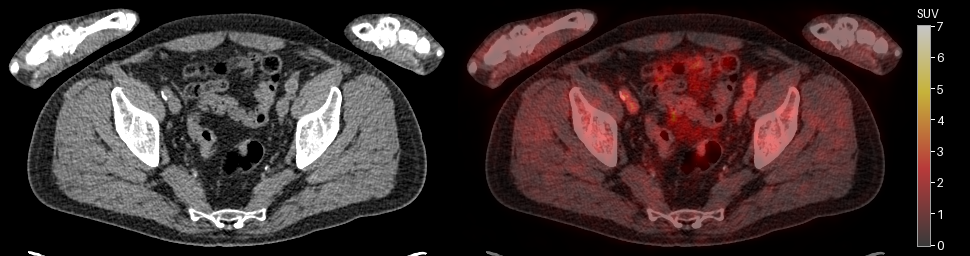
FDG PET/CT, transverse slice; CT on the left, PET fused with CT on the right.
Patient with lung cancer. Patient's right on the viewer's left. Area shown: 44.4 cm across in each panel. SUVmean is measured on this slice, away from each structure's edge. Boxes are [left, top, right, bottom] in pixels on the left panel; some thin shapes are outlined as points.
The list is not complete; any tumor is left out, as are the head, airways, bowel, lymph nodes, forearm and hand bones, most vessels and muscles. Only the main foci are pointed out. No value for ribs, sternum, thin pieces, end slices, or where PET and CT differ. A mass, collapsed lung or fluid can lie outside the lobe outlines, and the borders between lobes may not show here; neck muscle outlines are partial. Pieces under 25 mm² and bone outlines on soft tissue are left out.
Pelvis.
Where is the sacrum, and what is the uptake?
At [189, 209, 265, 227]; mean SUV 1.0.
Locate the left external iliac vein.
At [276, 97, 288, 116].
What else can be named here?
Right gluteus maximus: outline 59,161 118,182 151,189 171,200 183,212 188,225 180,230 154,217 78,199 59,184 56,173; mean SUV 0.7
Left iliac bone: [295, 88, 340, 168]; mean SUV 1.7
Left gluteus minimus: outline 350,86 357,89 359,119 356,131 339,153 324,160 343,128 344,95; mean SUV 1.1
Left iliopsoas muscle: [293, 66, 342, 114]; mean SUV 0.9
Left external iliac artery: [286, 77, 297, 97]
Right external iliac vein: [167, 95, 180, 113]
Left gluteus medius: [310, 85, 394, 182]; mean SUV 0.9
Right external iliac artery: [161, 86, 171, 99]
Right gluteus medius: [58, 94, 111, 170]; mean SUV 1.1
Right iliopsoas muscle: [112, 69, 162, 116]; mean SUV 0.8
Right gluteus minimus: outline 96,85 105,86 108,92 109,124 131,151 132,159 113,151 93,125 90,114; mean SUV 0.9
Right iliac bone: [112, 88, 159, 167]; mean SUV 1.7
Left gluteus maximus: outline 387,169 391,171 391,185 385,193 313,211 282,228 267,225 273,212 306,189; mean SUV 0.6